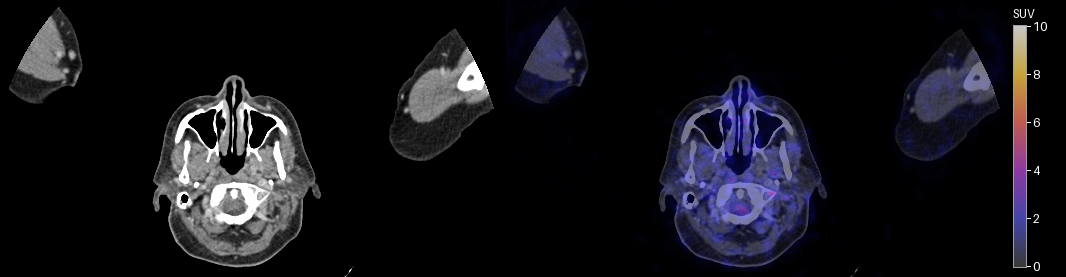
PET/CT with FDG, axial view; CT on the left, PET fused with CT on the right.
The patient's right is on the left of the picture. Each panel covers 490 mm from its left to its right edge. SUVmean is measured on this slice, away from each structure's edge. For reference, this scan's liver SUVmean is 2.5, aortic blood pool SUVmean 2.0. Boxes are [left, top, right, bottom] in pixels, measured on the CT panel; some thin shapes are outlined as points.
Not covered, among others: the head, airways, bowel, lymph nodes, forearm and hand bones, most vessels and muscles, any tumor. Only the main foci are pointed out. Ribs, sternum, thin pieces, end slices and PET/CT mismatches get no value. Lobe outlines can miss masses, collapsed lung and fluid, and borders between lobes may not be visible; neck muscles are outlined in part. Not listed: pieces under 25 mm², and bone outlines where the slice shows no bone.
Level of the upper cervical spine.
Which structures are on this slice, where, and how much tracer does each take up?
Structures:
Left humerus: [458, 62, 482, 90]; SUVmean about 0.8
Cervical vertebrae (parts of two levels): outline 230,184 250,184 251,185 255,185 257,189 263,190 264,192 266,192 267,193 267,195 266,197 264,198 265,197 265,195 267,194 266,192 262,192 261,191 257,192 256,193 256,204 255,206 251,207 250,205 247,203 247,201 245,200 244,193 242,192 242,190 240,188 236,188 235,186 227,186 226,188 224,189 219,189 218,191 213,195 215,196 215,200 217,201 217,203 214,204 213,202 211,201 211,198 213,197 213,189 215,189 216,187 218,186 218,185 229,185 and [231, 190, 235, 197] and [221, 213, 252, 223]